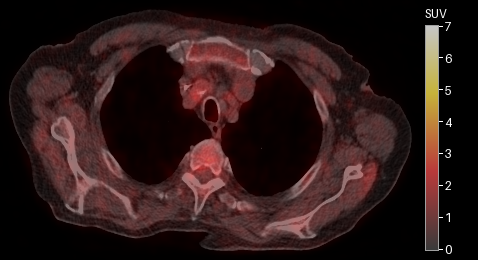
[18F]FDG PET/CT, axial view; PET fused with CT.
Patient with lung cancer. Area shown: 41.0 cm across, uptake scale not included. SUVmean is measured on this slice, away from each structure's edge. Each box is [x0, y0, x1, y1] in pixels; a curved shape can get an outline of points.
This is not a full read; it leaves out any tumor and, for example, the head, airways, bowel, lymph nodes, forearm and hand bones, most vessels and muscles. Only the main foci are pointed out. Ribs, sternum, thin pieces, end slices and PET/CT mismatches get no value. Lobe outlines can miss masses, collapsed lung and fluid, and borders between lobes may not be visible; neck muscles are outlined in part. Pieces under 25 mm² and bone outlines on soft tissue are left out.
Chest.
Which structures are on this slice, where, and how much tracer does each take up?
Outlined structures:
- Left upper lobe: [222, 65, 321, 193]; SUVmean 0.2
- Right upper lobe: [101, 48, 208, 182]; SUVmean 0.2
- Left thyroid lobe: [220, 100, 225, 107]
- Left deep back muscles: [205, 196, 231, 219]; SUVmean 0.7
- Right deep back muscles: [165, 188, 193, 215]; SUVmean 0.7
- Left scapula: outline 357,164 362,175 348,180 342,192 323,204 309,220 307,230 311,236 301,237 268,227 272,222 306,214 334,196 341,188 345,169; SUVmean 1.0
- Right scapula: outline 60,117 67,118 73,127 80,168 101,185 111,184 116,192 128,199 128,207 113,192 94,186 84,196 82,212 67,207 77,186 68,165 67,151 51,133 52,124; SUVmean 0.8
- Sternum: [185, 36, 251, 69]
- Vertebrae (parts of two levels): [191, 142, 222, 175] and outline 185,174 191,174 203,185 214,179 225,183 208,194 196,215 195,194 183,179 and [220, 194, 234, 207]; SUVmean 1.8
- Right ribs: [168, 42, 188, 61] and [95, 77, 113, 107] and [103, 150, 122, 178]
- Left ribs: [249, 50, 273, 74] and [314, 91, 327, 121] and [225, 160, 230, 171] and outline 318,162 319,167 307,186 293,198 288,198 286,196 291,193 291,188 295,183